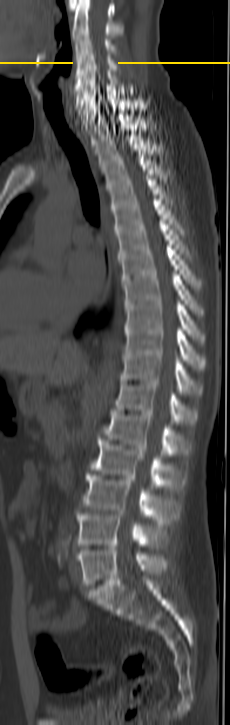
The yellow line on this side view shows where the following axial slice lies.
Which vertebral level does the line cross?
Level: C4.
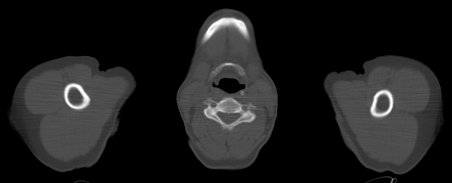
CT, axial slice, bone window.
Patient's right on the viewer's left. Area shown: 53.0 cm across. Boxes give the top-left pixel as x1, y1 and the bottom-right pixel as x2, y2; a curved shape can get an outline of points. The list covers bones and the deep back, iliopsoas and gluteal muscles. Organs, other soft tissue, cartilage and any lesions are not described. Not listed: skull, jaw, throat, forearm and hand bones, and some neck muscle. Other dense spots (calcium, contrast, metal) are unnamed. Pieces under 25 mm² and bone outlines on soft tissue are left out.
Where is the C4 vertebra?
At x1=204 y1=98 x2=255 y2=129.
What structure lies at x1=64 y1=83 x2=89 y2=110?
Right humerus.
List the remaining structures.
Left humerus: x1=370 y1=89 x2=393 y2=118